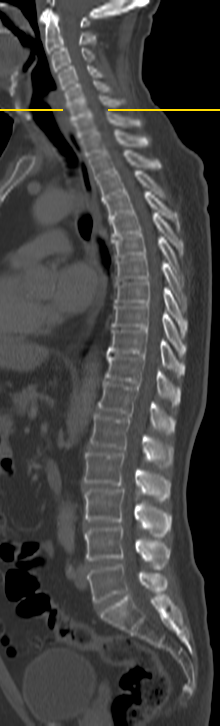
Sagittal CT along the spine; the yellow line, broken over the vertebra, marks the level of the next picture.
The line runs through the body of C6.
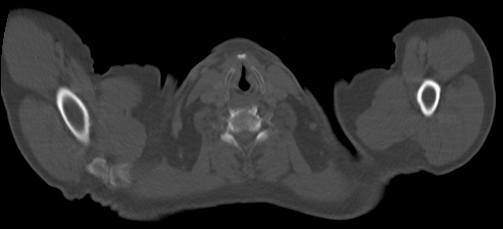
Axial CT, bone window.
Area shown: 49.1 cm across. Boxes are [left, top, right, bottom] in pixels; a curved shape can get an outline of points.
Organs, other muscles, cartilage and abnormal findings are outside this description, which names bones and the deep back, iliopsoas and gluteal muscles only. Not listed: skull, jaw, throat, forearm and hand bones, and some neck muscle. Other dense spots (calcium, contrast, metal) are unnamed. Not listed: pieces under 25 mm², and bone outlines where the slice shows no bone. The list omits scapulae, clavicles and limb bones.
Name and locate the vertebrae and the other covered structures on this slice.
C6 vertebra at [221, 105, 262, 146] and [264, 113, 273, 124] and [214, 125, 222, 131]. The part of C7 is at [257, 130, 276, 138]. Left deep back muscles (part): [255, 145, 285, 175]. Right deep back muscles (part) at [212, 145, 237, 174].